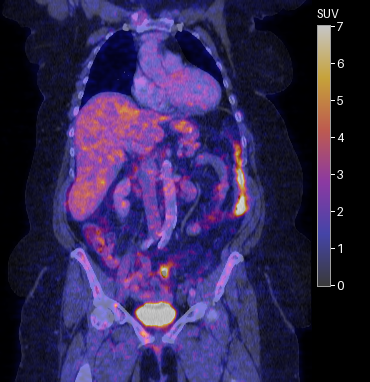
FDG PET/CT, coronal reformat; fused image.
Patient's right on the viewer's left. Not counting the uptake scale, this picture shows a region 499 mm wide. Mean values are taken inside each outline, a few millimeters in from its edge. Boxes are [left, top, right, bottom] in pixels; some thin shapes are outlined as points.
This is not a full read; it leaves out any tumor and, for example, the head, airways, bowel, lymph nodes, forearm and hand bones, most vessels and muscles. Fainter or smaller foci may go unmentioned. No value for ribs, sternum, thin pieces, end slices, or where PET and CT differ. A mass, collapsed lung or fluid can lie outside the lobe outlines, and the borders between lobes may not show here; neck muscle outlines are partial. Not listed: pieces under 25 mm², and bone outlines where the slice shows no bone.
The plane lies in the middle of the trunk.
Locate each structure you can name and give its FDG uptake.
Urinary bladder [136, 307, 174, 329]: peak above SUV 7, the top of the scale. Right kidney [112, 178, 129, 218]: SUVmean 2.6, below the liver. The liver is at [68, 92, 173, 220], SUVmean 3.1. Right lower lobe: [80, 92, 97, 106] and [113, 90, 129, 94]. Right middle lobe [85, 67, 134, 91]: SUVmean 0.7, well below the liver. Left upper lobe, outline 177,32 187,32 201,43 201,46 217,67 221,83 203,68 191,63 175,36, SUVmean 0.6, well below the liver. Right upper lobe [92, 32, 134, 66]: SUVmean 0.7, well below the liver. Pancreas [180, 139, 199, 156]: SUVmean 2.5, below the liver. Stomach [169, 120, 198, 141]: SUVmean 3.3; within 1 cm of its outline or inside it: peak SUV 5.1 in this picture. Myocardium outline 180,67 199,67 215,79 220,92 219,100 215,106 203,111 181,111 169,106 164,88 178,103 188,107 206,105 214,100 214,95 216,94 214,93 213,84 199,72 188,72 180,80 172,80 169,73: SUVmean 2.2, below the liver. Right atrium, [132, 71, 163, 109], SUVmean 1.9, below the liver. Left ventricle [164, 73, 215, 106]: SUVmean 2.1, below the liver. Aorta [160, 161, 175, 231] and [140, 37, 165, 83]: SUVmean 2.1, below the liver. The left common iliac artery is at [157, 232, 170, 248], SUVmean 1.7, below the liver. Left external iliac artery: [188, 288, 194, 295]. The right iliac artery is at [141, 238, 152, 250] and [124, 277, 129, 285]. The left external iliac or femoral vein is at [188, 294, 194, 304]. Right external iliac or femoral vein: [122, 286, 128, 299]. Inferior vena cava [140, 157, 160, 235]: SUVmean 2.3, below the liver. Portal and splenic vein [115, 140, 142, 153] and [177, 148, 182, 156]: SUVmean 2.1, below the liver. The main pulmonary artery is at [162, 52, 182, 72], SUVmean 2.0, below the liver. Left gluteus medius [236, 275, 248, 299]: SUVmean 1.0. Right gluteus medius, [62, 268, 79, 314], SUVmean 1.1. Left gluteus minimus, [225, 270, 237, 308], SUVmean 1.2. Right gluteus minimus, [77, 264, 90, 304], SUVmean 1.0. The left iliopsoas is at [196, 258, 226, 300] and [213, 315, 228, 347], SUVmean 1.3. Right iliopsoas, [90, 253, 129, 299] and [89, 333, 98, 351], SUVmean 1.3. Left acetabulum and pubic bone outline 197,301 205,303 203,315 194,321 185,321 178,331 173,344 163,342 164,333 170,330 176,320 184,315: SUVmean 1.4. The left ilium is at outline 232,251 237,251 242,259 231,266 222,293 217,300 213,300 214,290 226,269 227,260, SUVmean 2.2. The right hip bone is at outline 76,247 81,247 104,295 110,300 117,301 138,322 140,327 153,337 152,342 139,345 141,341 136,336 134,328 129,321 117,323 115,316 113,315 112,317 112,313 107,308 94,304 93,290 87,273 79,260 74,256 70,256 71,251, SUVmean 2.0. The right clavicle is at [133, 13, 137, 20]. The left femur is at [207, 309, 217, 321] and [232, 378, 235, 381]. Right femur, [90, 307, 112, 329] and [75, 363, 90, 381], SUVmean 1.3. The sternum is at [136, 17, 171, 31]. Right ribs: [122, 24, 126, 29] and [106, 34, 111, 38] and [94, 47, 99, 53] and [87, 62, 92, 66] and [83, 77, 87, 83] and [77, 92, 82, 98] and [73, 107, 78, 115] and [69, 129, 72, 136] and [70, 148, 73, 156] and [69, 169, 72, 175]. The left ribs are at [177, 22, 182, 31] and [192, 32, 198, 38] and [206, 47, 210, 53] and [216, 62, 221, 68] and [223, 81, 227, 87] and [229, 95, 234, 104] and [235, 112, 240, 121] and [242, 137, 245, 145] and [241, 159, 246, 166].
There is increased uptake outside the named organs at [160, 266, 168, 276] (peak above SUV 7, the top of the scale). Uptake is also increased at [235, 146, 246, 214] (peak above SUV 7, the top of the scale).